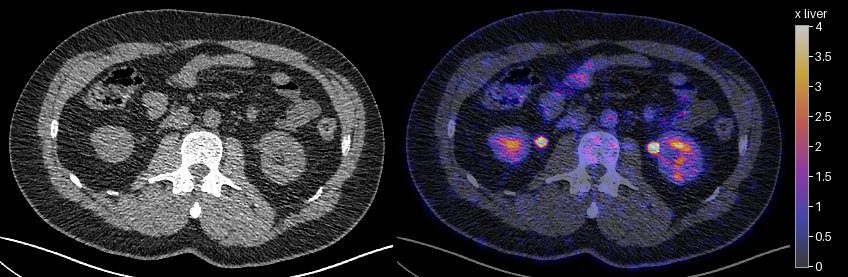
PET/CT with FDG, axial view; CT on the left, PET fused with CT on the right.
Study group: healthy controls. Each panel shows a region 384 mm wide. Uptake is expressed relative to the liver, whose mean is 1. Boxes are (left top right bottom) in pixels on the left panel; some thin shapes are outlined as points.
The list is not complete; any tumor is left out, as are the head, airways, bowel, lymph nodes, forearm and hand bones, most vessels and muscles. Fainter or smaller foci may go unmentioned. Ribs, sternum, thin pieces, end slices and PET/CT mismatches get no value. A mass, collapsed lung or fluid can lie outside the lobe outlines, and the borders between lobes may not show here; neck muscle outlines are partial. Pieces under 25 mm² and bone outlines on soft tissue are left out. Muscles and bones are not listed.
The slice passes through the abdomen.
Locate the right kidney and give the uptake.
At (89 126 133 163); mean uptake 1.4 times the liver's.
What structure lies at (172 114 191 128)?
Inferior vena cava.
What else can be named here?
Left kidney: (260 132 306 185); mean uptake 1.5 times the liver's
Aorta: (203 109 220 128); mean uptake 1.1 times the liver's
Increased uptake in or close to the left kidney lies at (250 142 262 155), (272 139 293 152) and (277 156 286 167); brightest of these: peak above 4 times the liver's mean, the top of the scale. On PET there is increased uptake at (103 139 122 153), in or next to the right kidney (peak uptake 3.0 times the liver's mean).
There is increased uptake at (137 136 150 148) (peak above 4 times the liver's mean, the top of the scale).